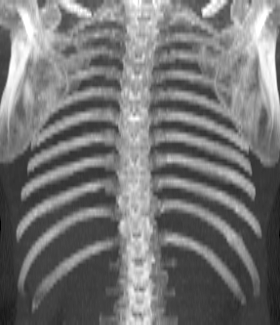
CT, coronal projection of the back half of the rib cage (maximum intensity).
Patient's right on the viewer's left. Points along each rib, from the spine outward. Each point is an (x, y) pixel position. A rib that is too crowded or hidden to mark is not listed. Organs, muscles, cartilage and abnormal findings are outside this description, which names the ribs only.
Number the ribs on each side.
Right 1st rib: (116, 7)
Left 1st rib: (174, 11) (194, 14)
Right 2nd rib: (115, 17) (72, 31)
Left 2nd rib: (173, 20) (212, 31)
Right 3rd rib: (113, 37) (92, 36)
Left 3rd rib: (171, 38) (192, 37)
Right 4th rib: (111, 53) (92, 48)
Left 4th rib: (170, 56) (190, 55)
Right 5th rib: (109, 71) (88, 73)
Left 5th rib: (167, 74) (188, 76) (207, 85)
Right 6th rib: (107, 93) (86, 93) (65, 102)
Left 6th rib: (165, 94) (185, 97) (206, 102)
Right 7th rib: (105, 113) (84, 116) (63, 123)
Left 7th rib: (163, 114) (184, 117) (205, 123)
Right 8th rib: (105, 135) (84, 139) (63, 147)
Left 8th rib: (163, 135) (184, 138) (205, 144)
Right 9th rib: (105, 160) (84, 164) (63, 172)
Left 9th rib: (163, 160) (184, 160) (205, 166)
Right 10th rib: (105, 181) (84, 189) (64, 198)
Left 10th rib: (163, 180) (184, 185) (205, 191)
Right 11th rib: (106, 210) (86, 214) (66, 223)
Left 11th rib: (164, 204) (185, 205) (207, 215)
Right 12th rib: (109, 243) (89, 251) (70, 262)
Left 12th rib: (167, 237) (188, 243) (211, 256)